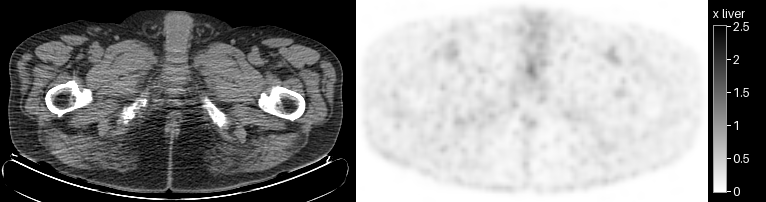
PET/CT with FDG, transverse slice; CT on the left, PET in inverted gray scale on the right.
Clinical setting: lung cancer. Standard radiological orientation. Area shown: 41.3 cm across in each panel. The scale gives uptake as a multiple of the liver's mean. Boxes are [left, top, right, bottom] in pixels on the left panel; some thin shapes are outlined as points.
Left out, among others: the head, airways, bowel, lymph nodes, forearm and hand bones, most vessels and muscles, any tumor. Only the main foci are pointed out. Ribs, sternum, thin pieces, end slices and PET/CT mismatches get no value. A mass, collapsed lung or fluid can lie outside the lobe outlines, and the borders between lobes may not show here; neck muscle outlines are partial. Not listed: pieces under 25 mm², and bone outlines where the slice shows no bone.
The slice passes through the pelvis.
Left gluteus maximus, [206, 134, 299, 172], mean uptake 0.2 times the liver's. The right gluteus maximus is at [42, 130, 135, 169], mean uptake 0.2 times the liver's. Left iliopsoas at [267, 75, 274, 83]. Left ischium at [203, 99, 226, 126]. Right ischium: [121, 98, 146, 122]. Left femur, [259, 86, 304, 119], mean uptake 0.2 times the liver's. Right femur [45, 80, 91, 115]: mean uptake 0.2 times the liver's.